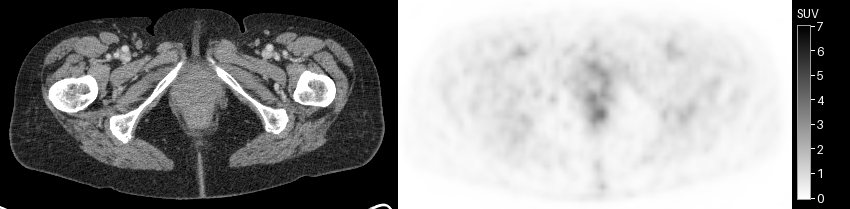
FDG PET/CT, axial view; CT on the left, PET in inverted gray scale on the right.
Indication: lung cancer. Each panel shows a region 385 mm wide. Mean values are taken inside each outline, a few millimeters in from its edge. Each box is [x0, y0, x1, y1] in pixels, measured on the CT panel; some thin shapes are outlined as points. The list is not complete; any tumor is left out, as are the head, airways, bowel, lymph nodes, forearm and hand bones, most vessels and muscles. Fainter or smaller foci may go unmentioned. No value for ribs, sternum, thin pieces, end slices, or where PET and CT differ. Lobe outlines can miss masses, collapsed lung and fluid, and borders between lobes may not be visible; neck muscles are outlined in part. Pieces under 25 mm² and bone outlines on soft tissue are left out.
The slice passes through the pelvis.
| Structure | Location | Uptake |
|---|---|---|
| left gluteus maximus | [232, 118, 329, 167] | SUVmean about 0.6 |
| right gluteus maximus | [64, 120, 171, 168] | SUVmean about 0.6 |
| left iliopsoas | [287, 63, 303, 77] | - |
| right iliopsoas | [90, 64, 108, 80] | - |
| left inferior pubic (ischiopubic) ramus and ischium | outline 209,58 231,75 253,100 267,108 283,109 288,118 285,127 279,133 267,131 258,109 215,73 | SUVmean about 1.1 |
| right inferior pubic (ischiopubic) ramus and ischium | outline 181,61 182,67 174,79 135,118 131,137 126,142 118,139 110,130 110,118 139,108 | SUVmean about 1.1 |
| left femur | [293, 71, 335, 106] | SUVmean about 0.9 |
| right femur | [48, 75, 97, 112] | SUVmean about 0.6 |